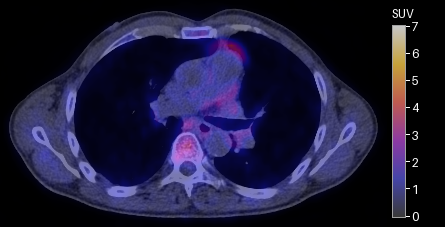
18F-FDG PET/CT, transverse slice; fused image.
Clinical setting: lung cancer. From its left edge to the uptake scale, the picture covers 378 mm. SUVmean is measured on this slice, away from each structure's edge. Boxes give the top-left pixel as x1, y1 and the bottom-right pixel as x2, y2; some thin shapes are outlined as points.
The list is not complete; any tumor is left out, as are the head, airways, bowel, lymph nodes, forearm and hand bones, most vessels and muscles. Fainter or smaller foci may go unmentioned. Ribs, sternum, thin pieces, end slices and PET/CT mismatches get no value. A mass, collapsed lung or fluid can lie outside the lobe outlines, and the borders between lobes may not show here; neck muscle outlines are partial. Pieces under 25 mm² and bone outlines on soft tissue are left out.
Chest.
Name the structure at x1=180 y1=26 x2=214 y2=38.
Sternum.
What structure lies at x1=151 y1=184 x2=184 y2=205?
Right paraspinal muscles, mean SUV 0.7.
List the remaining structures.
Pulmonary artery: x1=160 y1=53 x2=241 y2=114 and x1=239 y1=132 x2=253 y2=146; mean SUV 1.2
Left paraspinal muscles: x1=194 y1=186 x2=230 y2=205; mean SUV 0.6
Right scapula: outline 35,127 42,128 51,146 78,172 79,176 70,171 52,150 35,139 33,136
Lower lobe of the right lung: x1=94 y1=127 x2=179 y2=185; mean SUV 0.5
Aorta: x1=174 y1=63 x2=204 y2=89 and x1=205 y1=129 x2=232 y2=157; mean SUV 1.0
Upper lobe of the left lung: x1=230 y1=33 x2=319 y2=156; mean SUV 0.4
Left ribs: x1=255 y1=27 x2=264 y2=32 and x1=314 y1=72 x2=326 y2=102 and x1=314 y1=126 x2=324 y2=149 and x1=205 y1=159 x2=210 y2=168 and x1=290 y1=160 x2=309 y2=182 and x1=234 y1=185 x2=275 y2=197
Vertebrae (parts of two levels): x1=157 y1=132 x2=219 y2=188 and x1=185 y1=184 x2=192 y2=196; mean SUV 2.5
Left scapula: outline 349,123 353,123 355,126 350,139 337,147 322,165 310,174 327,152 336,145 341,132
Right ribs: x1=100 y1=30 x2=138 y2=57 and x1=66 y1=92 x2=75 y2=120 and x1=68 y1=132 x2=78 y2=156 and x1=80 y1=163 x2=95 y2=182 and x1=109 y1=186 x2=136 y2=196
Upper lobe of the right lung: x1=74 y1=37 x2=216 y2=166; mean SUV 0.4
Lower lobe of the left lung: x1=214 y1=141 x2=301 y2=188; mean SUV 0.6